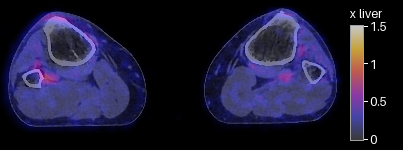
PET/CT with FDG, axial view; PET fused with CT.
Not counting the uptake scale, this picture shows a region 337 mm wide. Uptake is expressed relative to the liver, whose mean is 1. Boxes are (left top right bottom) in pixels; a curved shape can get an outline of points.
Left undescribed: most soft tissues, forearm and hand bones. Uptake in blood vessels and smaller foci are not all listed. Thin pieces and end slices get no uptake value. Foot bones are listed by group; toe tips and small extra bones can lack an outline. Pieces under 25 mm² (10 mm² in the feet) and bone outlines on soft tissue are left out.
The slice passes through the lower legs.
| Structure | Location | Uptake |
|---|---|---|
| left fibula | (304 61 325 83) | mean uptake 0.1 times the liver's |
| right fibula | (23 69 42 88) | mean uptake 0.2 times the liver's |
| left tibia | (246 10 298 65) | mean uptake 0.1 times the liver's |
| right tibia | (43 15 94 66) | mean uptake 0.1 times the liver's |